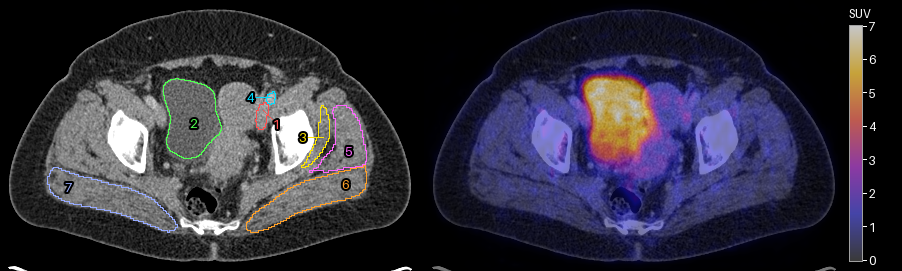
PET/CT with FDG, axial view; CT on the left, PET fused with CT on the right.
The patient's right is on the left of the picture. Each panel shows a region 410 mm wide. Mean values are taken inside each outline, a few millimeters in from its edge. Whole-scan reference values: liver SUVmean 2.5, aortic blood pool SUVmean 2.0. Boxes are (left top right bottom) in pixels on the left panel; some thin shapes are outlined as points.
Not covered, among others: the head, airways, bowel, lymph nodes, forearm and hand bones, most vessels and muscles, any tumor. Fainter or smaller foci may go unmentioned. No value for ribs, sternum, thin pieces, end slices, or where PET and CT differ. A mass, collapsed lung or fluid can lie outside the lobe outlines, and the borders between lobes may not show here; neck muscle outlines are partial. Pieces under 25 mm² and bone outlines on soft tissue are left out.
The slice passes through the pelvis.
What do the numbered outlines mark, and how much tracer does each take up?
1: left external iliac or femoral vein
2: bladder, peak above the display maximum of SUV 7
3: left gluteus minimus, mean SUV 0.9
4: left external iliac or femoral artery
5: left gluteus medius, mean SUV 0.9
6: left gluteus maximus, mean SUV 0.7
7: right gluteus maximus, mean SUV 0.7
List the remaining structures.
Right external iliac or femoral artery: (144 94 155 107)
Right external iliac or femoral vein: (153 104 165 127)
Right gluteus medius: (53 107 95 172); mean SUV 0.8
Right gluteus minimus: (87 113 120 164); mean SUV 1.0
Left iliopsoas muscle: (272 84 312 113); mean SUV 1.1
Right iliopsoas muscle: (107 87 151 124); mean SUV 1.0
Left iliac bone and acetabulum: (271 110 313 174); mean SUV 1.2
Right iliac bone and acetabulum: (108 110 147 172); mean SUV 1.4
Sacrum: (181 218 238 234)